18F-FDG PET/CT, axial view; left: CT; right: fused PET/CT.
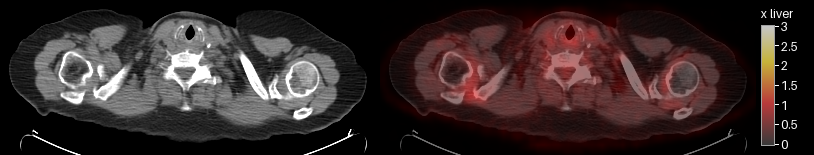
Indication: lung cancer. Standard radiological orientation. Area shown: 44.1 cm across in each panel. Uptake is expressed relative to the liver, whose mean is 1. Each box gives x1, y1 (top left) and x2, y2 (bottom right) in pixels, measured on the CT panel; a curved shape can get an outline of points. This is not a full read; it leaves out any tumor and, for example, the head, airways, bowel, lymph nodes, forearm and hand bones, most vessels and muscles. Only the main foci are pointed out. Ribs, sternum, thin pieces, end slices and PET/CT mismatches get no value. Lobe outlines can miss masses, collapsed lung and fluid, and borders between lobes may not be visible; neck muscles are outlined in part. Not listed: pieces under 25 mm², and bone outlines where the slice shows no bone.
Level of the thoracic inlet.
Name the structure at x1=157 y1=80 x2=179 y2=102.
Right deep back muscles, mean uptake 0.5 times the liver's.
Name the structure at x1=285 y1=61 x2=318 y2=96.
Left humerus, mean uptake 0.2 times the liver's.
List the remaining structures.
Left clavicle: outline 242,57 251,65 270,100 263,98 252,85
Left deep back muscles: x1=191 y1=84 x2=212 y2=105; mean uptake 0.4 times the liver's
Right clavicle: outline 122,71 123,74 112,92 105,98 94,95 93,90 96,87 99,88 104,85
Right humerus: x1=59 y1=51 x2=91 y2=87; mean uptake 0.2 times the liver's
Left scapula: outline 275,78 277,78 275,87 281,95 285,95 289,91 287,86 295,93 299,92 305,99 299,97 293,97 289,100 271,98 269,86 and x1=294 y1=107 x2=311 y2=119
Right scapula: x1=62 y1=89 x2=87 y2=102 and x1=71 y1=77 x2=91 y2=89 and x1=97 y1=67 x2=102 y2=79
Vertebrae (parts of three levels): x1=168 y1=51 x2=202 y2=62 and outline 194,59 198,59 199,66 211,66 187,89 183,89 174,78 165,77 165,71 160,66 170,66 172,60 185,63 and x1=202 y1=71 x2=218 y2=84 and x1=183 y1=106 x2=188 y2=109